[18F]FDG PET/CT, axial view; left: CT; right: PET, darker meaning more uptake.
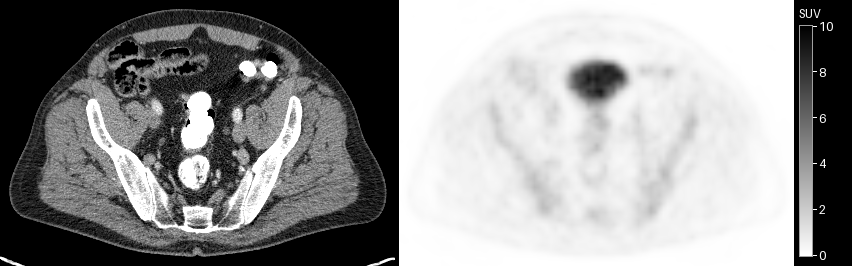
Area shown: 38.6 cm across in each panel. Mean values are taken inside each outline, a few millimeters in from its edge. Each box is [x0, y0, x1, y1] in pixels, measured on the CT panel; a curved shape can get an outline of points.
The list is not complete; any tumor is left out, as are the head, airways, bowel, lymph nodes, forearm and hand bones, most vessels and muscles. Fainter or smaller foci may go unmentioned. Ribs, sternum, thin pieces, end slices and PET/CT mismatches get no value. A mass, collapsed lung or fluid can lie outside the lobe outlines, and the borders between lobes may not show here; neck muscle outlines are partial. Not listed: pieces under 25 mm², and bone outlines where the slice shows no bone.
Pelvis.
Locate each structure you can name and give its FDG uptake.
| Structure | Location | Uptake |
|---|---|---|
| left iliac artery | [233, 109, 241, 123] | - |
| right iliac artery | [153, 99, 162, 114] | - |
| left iliac vein | [233, 122, 245, 143] | - |
| right iliac vein | [146, 110, 159, 128] | - |
| left deep back muscles | [217, 233, 225, 238] | - |
| right deep back muscles | [165, 227, 184, 237] | - |
| left gluteus maximus | outline 345,181 350,181 353,189 352,198 346,203 300,218 264,237 246,237 246,233 288,199 | SUVmean about 0.5 |
| right gluteus maximus | outline 48,176 107,199 144,222 155,238 152,241 137,240 49,203 42,192 43,181 | SUVmean about 0.5 |
| left gluteus medius | [280, 99, 350, 192] | SUVmean about 0.6 |
| right gluteus medius | [46, 105, 119, 191] | SUVmean about 0.6 |
| left gluteus minimus | outline 308,98 321,102 312,138 304,152 292,163 287,163 288,153 302,131 303,102 | SUVmean about 0.8 |
| right gluteus minimus | outline 73,101 81,102 88,131 112,164 110,171 105,171 83,148 69,108 | SUVmean about 0.8 |
| left iliopsoas | [243, 78, 299, 148] | SUVmean about 0.7 |
| right iliopsoas | [83, 82, 145, 146] | SUVmean about 0.7 |
| left ilium | outline 291,96 296,96 301,104 298,138 282,158 275,183 258,214 246,221 245,201 254,178 253,165 279,137 | SUVmean about 1.8 |
| right ilium | outline 88,99 98,102 108,135 123,149 133,153 144,167 152,196 147,217 137,214 113,159 94,140 86,114 | SUVmean about 1.8 |
| sacrum | outline 247,172 251,173 251,180 242,205 242,222 236,228 195,232 179,227 185,222 183,208 186,206 210,208 212,223 220,223 229,210 229,199 and [147, 169, 177, 228] | SUVmean about 1.3 |
There is also increased uptake at [171, 61, 227, 103] (peak SUV 9.2 in this picture).